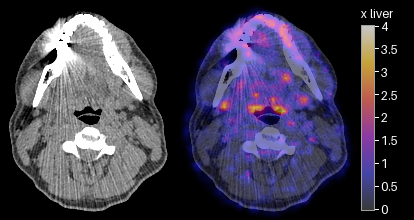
18F-FDG PET/CT, axial slice; CT on the left, PET fused with CT on the right.
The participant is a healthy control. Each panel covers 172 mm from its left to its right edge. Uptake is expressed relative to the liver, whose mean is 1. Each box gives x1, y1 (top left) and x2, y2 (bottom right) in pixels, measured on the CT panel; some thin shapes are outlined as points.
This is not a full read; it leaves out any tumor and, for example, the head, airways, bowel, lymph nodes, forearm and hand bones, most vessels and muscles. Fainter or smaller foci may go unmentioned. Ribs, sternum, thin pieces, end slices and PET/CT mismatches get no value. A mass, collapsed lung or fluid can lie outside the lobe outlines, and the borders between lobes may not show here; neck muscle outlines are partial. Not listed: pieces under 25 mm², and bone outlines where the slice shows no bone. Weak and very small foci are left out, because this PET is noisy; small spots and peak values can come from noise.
Level of the middle cervical spine.
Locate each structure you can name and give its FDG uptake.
Cervical vertebrae (parts of two levels): x1=83 y1=128 x2=98 y2=135 and x1=63 y1=133 x2=114 y2=156
A focus of increased uptake lies at the level of the middle of the neck, near the midline, in front of the spine, at x1=66 y1=95 x2=109 y2=116; peak uptake 3.7 times the liver's mean. There is a focus of increased uptake at the level of the middle of the neck, far right of the midline (peak uptake 3.2 times the liver's mean), at x1=38 y1=99 x2=51 y2=111. There is a focus of increased uptake at the level of the middle of the neck, over 4 cm in front of the spine (peak uptake 2.9 times the liver's mean), at x1=100 y1=72 x2=110 y2=84. Focal uptake at the level of the middle of the neck, right of the midline, in front of the spine, at x1=71 y1=91 x2=79 y2=101: peak uptake 2.7 times the liver's mean. A focus of increased uptake lies at the level of the middle of the neck, left of the midline, in front of the spine, at x1=117 y1=95 x2=128 y2=105; peak uptake 2.6 times the liver's mean. There is a focus of increased uptake at the level of the middle of the neck, over 4 cm in front of the spine, near the midline (peak uptake 2.3 times the liver's mean), at x1=72 y1=14 x2=113 y2=47.